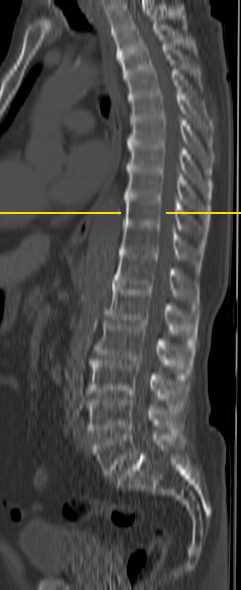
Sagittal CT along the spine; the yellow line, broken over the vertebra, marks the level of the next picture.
Level: T10.
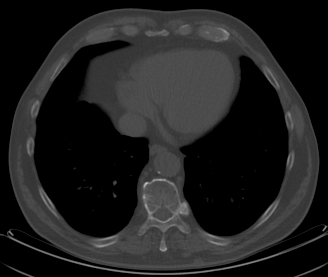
Transverse CT slice, bone window.
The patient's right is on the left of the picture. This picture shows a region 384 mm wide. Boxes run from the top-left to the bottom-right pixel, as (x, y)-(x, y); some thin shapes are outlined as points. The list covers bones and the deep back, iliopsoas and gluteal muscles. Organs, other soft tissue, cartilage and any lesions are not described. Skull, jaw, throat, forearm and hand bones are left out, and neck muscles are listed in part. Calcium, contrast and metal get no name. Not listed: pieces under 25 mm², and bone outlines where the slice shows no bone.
Structures:
Part of T9: (160, 238)-(166, 251)
T10: (138, 179)-(189, 235)
Left rib 6: (264, 69)-(279, 89)
Left rib 7: (286, 113)-(292, 129)
Left rib 8: (287, 153)-(293, 169)
Left rib 9: (254, 201)-(278, 228)
Left rib 10: (201, 232)-(225, 245) and (181, 206)-(187, 216)
Right rib 6: (51, 63)-(64, 79)
Right rib 7: (31, 101)-(38, 117)
Right rib 8: (27, 138)-(33, 155)
Right rib 9: (39, 188)-(58, 218)
Right rib 10: (94, 235)-(119, 246)
Left paraspinal muscles: (168, 232)-(204, 252)
Right paraspinal muscles: (120, 232)-(158, 252)